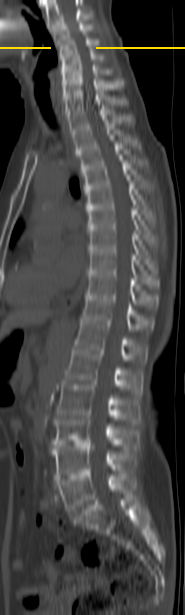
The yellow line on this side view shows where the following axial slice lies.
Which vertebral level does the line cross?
The line runs through the body of C4.
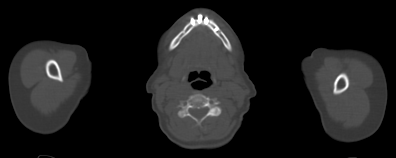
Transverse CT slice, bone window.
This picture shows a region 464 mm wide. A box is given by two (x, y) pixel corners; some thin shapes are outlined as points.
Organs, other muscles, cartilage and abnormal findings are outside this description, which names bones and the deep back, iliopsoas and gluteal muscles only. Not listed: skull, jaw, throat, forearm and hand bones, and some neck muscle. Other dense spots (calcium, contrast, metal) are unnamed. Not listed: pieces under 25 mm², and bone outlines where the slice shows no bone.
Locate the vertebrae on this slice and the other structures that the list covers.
[{"structure": "C4 vertebra", "location": "(178, 94)-(218, 118)"}, {"structure": "part of C5", "location": "(200, 107)-(219, 120)"}, {"structure": "left humerus", "location": "(333, 73)-(349, 94)"}, {"structure": "right humerus", "location": "(45, 59)-(62, 81)"}]